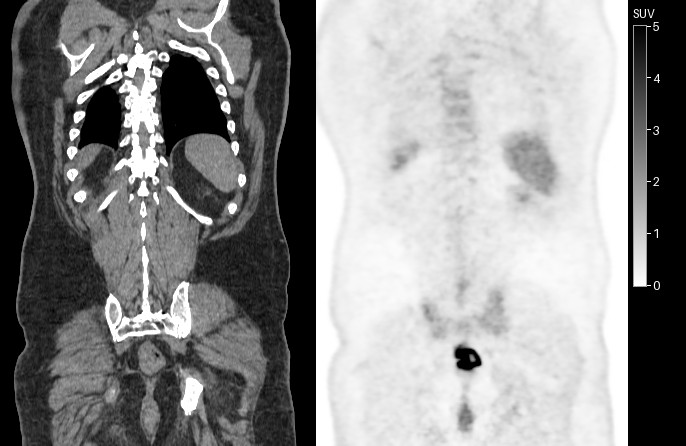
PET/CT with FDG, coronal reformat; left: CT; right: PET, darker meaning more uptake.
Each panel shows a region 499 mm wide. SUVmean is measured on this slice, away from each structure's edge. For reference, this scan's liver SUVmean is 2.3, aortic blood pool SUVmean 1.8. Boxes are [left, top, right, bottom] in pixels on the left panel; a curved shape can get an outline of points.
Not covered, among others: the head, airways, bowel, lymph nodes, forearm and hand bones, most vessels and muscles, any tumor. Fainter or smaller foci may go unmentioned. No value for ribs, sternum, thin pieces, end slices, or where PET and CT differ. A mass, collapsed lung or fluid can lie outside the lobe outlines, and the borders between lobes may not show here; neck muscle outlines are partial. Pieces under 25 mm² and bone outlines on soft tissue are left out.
The plane lies in the back part of the trunk.
| Structure | Location | Uptake |
|---|---|---|
| left kidney | [204, 187, 210, 195] | - |
| liver | [77, 143, 100, 169] | - |
| left lower lobe | [160, 54, 229, 155] | SUVmean about 0.5, well below the liver |
| right lower lobe | [79, 84, 119, 148] | SUVmean about 0.7, well below the liver |
| spleen | [185, 133, 237, 191] | SUVmean about 1.9, below the liver |
| left deep back muscles | [147, 187, 195, 310] and [140, 21, 162, 50] | SUVmean about 0.5 |
| right deep back muscles | [90, 187, 142, 316] and [112, 30, 133, 57] and [120, 173, 124, 181] | SUVmean about 0.5 |
| left gluteus maximus | [200, 324, 262, 412] and [227, 422, 249, 445] | SUVmean about 0.6 |
| right gluteus maximus | [52, 308, 111, 445] | SUVmean about 0.5 |
| left gluteus medius | [189, 282, 232, 328] | SUVmean about 0.4 |
| left ilium | [171, 282, 190, 337] | SUVmean about 1.5 |
| left ischium | [180, 378, 201, 414] | SUVmean about 0.8 |
| right ilium | [105, 294, 120, 331] | SUVmean about 1.6 |
| sacrum | [115, 301, 176, 340] | SUVmean about 1.3 |
| left scapula | outline 221,0 227,0 226,6 220,18 212,26 210,41 218,45 226,59 232,75 231,83 227,78 226,68 222,64 221,54 208,41 207,35 204,32 192,32 191,30 190,32 181,27 179,23 180,21 193,30 204,28 213,20 | SUVmean about 0.8 |
| right scapula | outline 61,44 71,56 79,56 92,45 91,50 81,65 72,74 71,61 62,50 | SUVmean about 0.9 |
| vertebrae (parts of 15 levels) | [133, 31, 137, 39] and [135, 44, 142, 53] and [117, 51, 156, 67] and outline 135,65 146,65 148,66 148,78 150,79 150,81 148,85 144,85 144,80 145,79 145,77 144,76 144,68 143,67 140,67 139,65 136,65 135,66 134,68 134,72 132,76 127,76 127,75 125,74 125,73 128,71 129,68 131,68 132,66 134,66 and [129, 86, 151, 102] and [129, 103, 153, 120] and [132, 121, 139, 132] and [144, 121, 153, 132] and [132, 135, 137, 156] and [149, 135, 154, 146] and [126, 150, 157, 176] and [129, 175, 133, 183] and [152, 177, 157, 184] and [137, 182, 148, 195] and [153, 192, 157, 202] and [130, 194, 132, 200] and [140, 203, 145, 216] and [141, 224, 144, 239] and [142, 247, 146, 267] and [143, 268, 147, 284] and [143, 285, 146, 298] | SUVmean about 1.2 |
| right ribs | outline 111,61 113,62 106,71 102,72 99,76 88,83 85,83 85,80 90,73 and [107, 70, 121, 83] and [120, 80, 129, 92] and [77, 93, 89, 104] and [125, 96, 129, 107] and [74, 112, 83, 121] and [124, 114, 131, 127] and [69, 129, 78, 141] and [121, 135, 129, 144] and [67, 147, 75, 158] and [115, 159, 125, 169] and [67, 170, 75, 181] and [74, 192, 84, 202] and [99, 192, 114, 209] | - |
| left ribs | outline 171,40 185,45 186,49 201,49 206,52 208,60 204,60 190,51 171,48 169,46 and [158, 52, 168, 60] and [151, 66, 160, 76] and [207, 68, 217, 78] and [150, 80, 155, 90] and [216, 86, 225, 95] and [153, 100, 154, 104] and [221, 103, 229, 113] and [154, 114, 157, 125] and [227, 121, 234, 132] and [155, 133, 162, 142] and [232, 142, 237, 155] and [160, 157, 165, 165] and [239, 175, 245, 186] and outline 167,187 174,189 182,204 189,208 197,217 210,219 210,225 202,223 192,212 187,211 180,205 172,197 and [229, 205, 235, 212] | - |
Further areas of uptake in the abdomen or pelvis: [139, 348, 164, 370]; peak over SUV 5, where the scale ends.